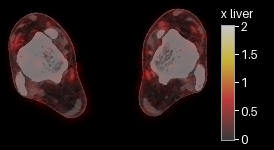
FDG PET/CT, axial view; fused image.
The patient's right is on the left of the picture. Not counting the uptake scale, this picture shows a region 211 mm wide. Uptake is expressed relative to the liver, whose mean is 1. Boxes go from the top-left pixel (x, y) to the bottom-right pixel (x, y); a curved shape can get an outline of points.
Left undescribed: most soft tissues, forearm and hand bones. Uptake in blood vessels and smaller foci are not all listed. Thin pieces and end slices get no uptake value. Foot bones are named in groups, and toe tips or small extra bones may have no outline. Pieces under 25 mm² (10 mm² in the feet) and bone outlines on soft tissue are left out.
Ankle or foot level.
Outlined structures:
Left fibula: (193, 64) to (204, 89)
Right fibula: (16, 70) to (27, 93)
Left tibia: (157, 30) to (164, 37)
Right tibia: (45, 28) to (56, 40)
Left tarsal bones: (151, 28) to (198, 83); about 0.1 x liver
Right tarsal bones: (18, 31) to (67, 83); about 0.1 x liver